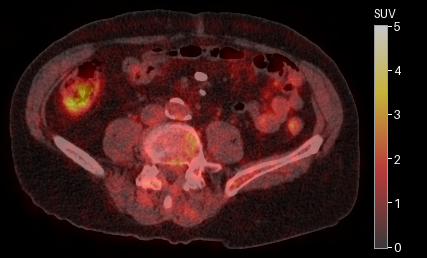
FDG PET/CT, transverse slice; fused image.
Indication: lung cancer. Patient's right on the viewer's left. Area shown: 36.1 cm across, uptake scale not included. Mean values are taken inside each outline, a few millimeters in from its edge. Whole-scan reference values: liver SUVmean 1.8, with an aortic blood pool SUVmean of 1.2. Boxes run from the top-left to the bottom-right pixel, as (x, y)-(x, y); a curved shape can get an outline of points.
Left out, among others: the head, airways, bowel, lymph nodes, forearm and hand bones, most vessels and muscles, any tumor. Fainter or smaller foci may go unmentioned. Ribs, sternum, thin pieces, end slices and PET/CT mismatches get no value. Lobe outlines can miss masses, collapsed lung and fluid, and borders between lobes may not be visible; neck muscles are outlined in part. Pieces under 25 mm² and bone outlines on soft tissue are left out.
Lower abdomen, at the iliac crests.
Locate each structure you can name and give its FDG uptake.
Aorta at (171, 104)-(182, 114). The left common iliac artery is at (180, 107)-(193, 120). Inferior vena cava (141, 104)-(164, 123): SUVmean 1.2, below the liver. Left deep back muscles, (177, 189)-(220, 225), SUVmean 1.1. Right deep back muscles (109, 179)-(162, 222): SUVmean 0.9. The left gluteus medius is at (246, 159)-(311, 191), SUVmean 0.7. Left psoas, (206, 122)-(240, 160), SUVmean 1.0. Right psoas, (104, 119)-(139, 160), SUVmean 0.9. Left ilium outline (314, 135) (322, 136) (316, 152) (258, 175) (226, 197) (226, 182) (235, 173) (261, 162) (284, 158): SUVmean 1.4. Right ilium outline (54, 135) (91, 156) (102, 167) (103, 177) (64, 154) (55, 145): SUVmean 0.8. The vertebrae (parts of two levels) are at (135, 124)-(220, 186) and (143, 176)-(160, 189) and (185, 179)-(196, 189) and (165, 196)-(170, 206), SUVmean 1.9.